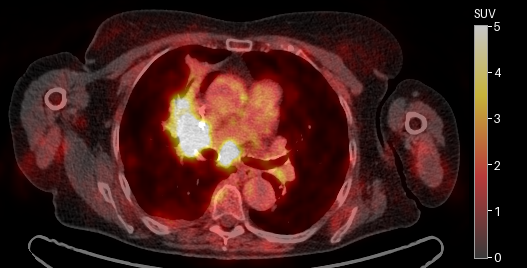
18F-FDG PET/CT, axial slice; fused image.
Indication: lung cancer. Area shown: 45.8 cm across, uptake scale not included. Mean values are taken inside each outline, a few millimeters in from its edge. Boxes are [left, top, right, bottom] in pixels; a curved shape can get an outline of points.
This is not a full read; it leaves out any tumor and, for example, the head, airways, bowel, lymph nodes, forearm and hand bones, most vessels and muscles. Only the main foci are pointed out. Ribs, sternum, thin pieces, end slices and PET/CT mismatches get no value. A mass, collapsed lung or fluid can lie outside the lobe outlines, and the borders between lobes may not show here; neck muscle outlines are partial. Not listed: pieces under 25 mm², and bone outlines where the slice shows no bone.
The slice passes through the chest.
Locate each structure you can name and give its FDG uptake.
Structures:
- Left lower lobe: [250, 175, 338, 234]; SUVmean about 0.7
- Right lower lobe: [123, 161, 235, 221]; SUVmean about 0.9
- Left upper lobe: [245, 51, 349, 191]; SUVmean about 0.7
- Right upper lobe: [120, 47, 225, 161] and [205, 75, 215, 82]; SUVmean about 0.7
- Aorta: [206, 78, 245, 114] and [243, 176, 275, 211]; SUVmean about 1.9
- Pulmonary artery: [214, 84, 278, 144] and [279, 165, 293, 180] and [262, 150, 275, 166]; SUVmean about 2.2
- Left deep back muscles: [231, 236, 262, 249]; SUVmean about 1.1
- Right deep back muscles: [188, 233, 221, 247]; SUVmean about 1.1
- Left humerus: [405, 112, 426, 134]; SUVmean about 0.6
- Right humerus: [45, 87, 66, 109]; SUVmean about 0.8
- Left scapula: [331, 207, 356, 241]
- Right scapula: outline 99,182 104,182 108,186 113,202 119,210 118,214 132,227 131,231 127,230 115,209 100,191
- Sternum: [226, 39, 252, 51]
- Vertebra: [213, 185, 244, 220] and [210, 227, 242, 243]; SUVmean about 1.8
- Right ribs: [133, 50, 167, 86] and [114, 127, 118, 157] and [120, 175, 130, 201] and [143, 218, 170, 234]
- Left ribs: [294, 50, 316, 67] and [340, 96, 350, 123] and [350, 141, 355, 166] and [336, 179, 350, 207] and outline 247,222 255,229 274,235 299,235 313,228 315,231 304,240 268,240 248,229 245,224
An area of increased uptake lies in the chest, right of the midline, covering [169, 95, 210, 157]; peak over SUV 5, where the scale ends. A focus of increased uptake lies in the chest, near the midline, next to the pulmonary artery and the right lower lobe, at [218, 140, 241, 166]; peak over SUV 5, where the scale ends.